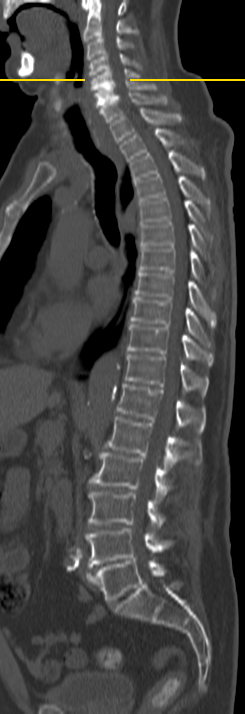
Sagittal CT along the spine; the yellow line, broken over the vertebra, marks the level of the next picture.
Level: C5.
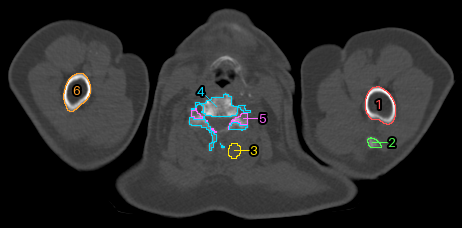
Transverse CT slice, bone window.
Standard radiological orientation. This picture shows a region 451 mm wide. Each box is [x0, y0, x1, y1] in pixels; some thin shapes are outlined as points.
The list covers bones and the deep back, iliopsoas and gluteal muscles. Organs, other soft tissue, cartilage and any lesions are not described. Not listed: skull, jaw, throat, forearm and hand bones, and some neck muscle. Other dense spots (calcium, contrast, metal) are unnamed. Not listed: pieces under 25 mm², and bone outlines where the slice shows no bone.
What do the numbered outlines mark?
1: left humerus
2: left scapula
3: left deep back muscles (part)
4: C5 vertebra
5: C6 vertebra
6: right humerus